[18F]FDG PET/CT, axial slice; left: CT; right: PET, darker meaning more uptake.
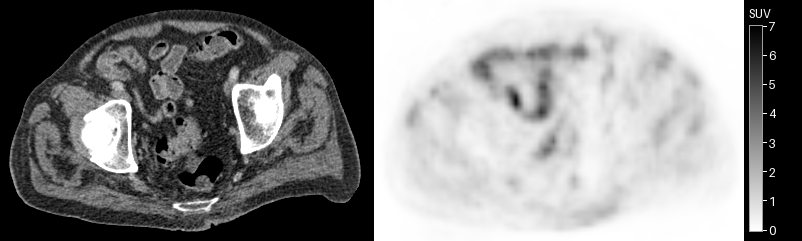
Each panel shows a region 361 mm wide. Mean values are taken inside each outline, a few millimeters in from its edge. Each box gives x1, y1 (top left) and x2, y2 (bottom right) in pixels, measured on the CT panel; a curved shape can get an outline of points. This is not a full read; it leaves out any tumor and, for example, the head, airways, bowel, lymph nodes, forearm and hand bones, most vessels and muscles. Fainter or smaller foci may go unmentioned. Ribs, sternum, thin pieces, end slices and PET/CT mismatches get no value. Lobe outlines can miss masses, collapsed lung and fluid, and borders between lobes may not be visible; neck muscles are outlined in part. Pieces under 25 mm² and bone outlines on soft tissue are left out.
Pelvic level.
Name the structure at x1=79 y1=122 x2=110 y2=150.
Right femur.
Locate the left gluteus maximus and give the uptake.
Outline 329,146 339,153 339,169 333,174 287,180 243,200 229,199 238,184 250,180 267,167 314,155; SUVmean 1.0.
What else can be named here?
Right iliopsoas: x1=60 y1=87 x2=102 y2=106; SUVmean 1.5
Left gluteus minimus: x1=278 y1=86 x2=313 y2=142; SUVmean 1.7
Right external iliac or femoral artery: x1=110 y1=81 x2=122 y2=89
Left ilium and acetabulum: x1=232 y1=75 x2=282 y2=154; SUVmean 0.8
Right gluteus minimus: outline 53,129 57,130 60,139 69,149 88,161 89,166 78,168 53,151 50,142; SUVmean 1.1
Left iliopsoas: x1=249 y1=55 x2=294 y2=82; SUVmean 1.7
Right ilium and acetabulum: x1=83 y1=99 x2=137 y2=172; SUVmean 0.6
Coccyx or lowest sacrum: x1=177 y1=200 x2=214 y2=209
Right gluteus medius: x1=33 y1=136 x2=69 y2=183; SUVmean 1.0
Right external iliac or femoral vein: x1=115 y1=89 x2=128 y2=98
Right gluteus maximus: x1=43 y1=184 x2=169 y2=215; SUVmean 0.9
Left gluteus medius: x1=291 y1=95 x2=326 y2=152; SUVmean 1.3
Left external iliac vein: x1=223 y1=78 x2=233 y2=92
Left external iliac or femoral artery: x1=229 y1=66 x2=239 y2=78
There is also increased uptake at x1=137 y1=91 x2=145 y2=106 and x1=164 y1=106 x2=171 y2=115 (brightest of these: peak SUV 6.6 in this picture), outside the named organs.